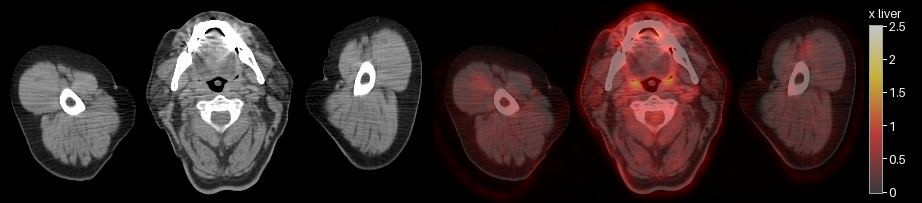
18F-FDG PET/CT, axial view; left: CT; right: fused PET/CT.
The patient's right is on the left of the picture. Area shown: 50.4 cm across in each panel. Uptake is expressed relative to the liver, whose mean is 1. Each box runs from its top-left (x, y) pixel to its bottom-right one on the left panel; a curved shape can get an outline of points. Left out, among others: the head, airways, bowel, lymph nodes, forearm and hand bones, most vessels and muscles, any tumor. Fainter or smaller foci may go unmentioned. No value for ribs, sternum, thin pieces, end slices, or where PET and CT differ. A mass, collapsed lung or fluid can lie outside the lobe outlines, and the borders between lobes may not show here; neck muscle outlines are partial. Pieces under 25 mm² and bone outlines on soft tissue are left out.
Level of the upper cervical spine.
| Structure | Location | Uptake |
|---|---|---|
| left humerus | (354, 62) to (374, 94) | mean uptake 0.3 times the liver's |
| right humerus | (60, 89) to (84, 115) | mean uptake 0.4 times the liver's |
| cervical vertebra | (197, 96) to (242, 123) | mean uptake 0.6 times the liver's |